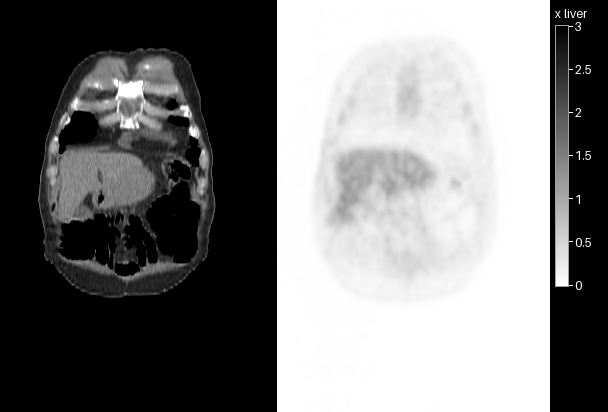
PET/CT with FDG, coronal reformat; CT on the left, PET in inverted gray scale on the right.
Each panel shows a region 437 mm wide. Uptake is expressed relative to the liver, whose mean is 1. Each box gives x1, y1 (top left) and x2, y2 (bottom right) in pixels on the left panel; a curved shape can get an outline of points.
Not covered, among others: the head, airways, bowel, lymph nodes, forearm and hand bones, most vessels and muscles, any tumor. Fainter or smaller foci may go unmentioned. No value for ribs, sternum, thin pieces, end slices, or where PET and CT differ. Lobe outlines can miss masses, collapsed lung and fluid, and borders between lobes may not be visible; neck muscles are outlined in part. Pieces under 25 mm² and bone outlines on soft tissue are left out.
The plane lies in the front part of the trunk.
Gallbladder, x1=74 y1=203 x2=90 y2=217, mean uptake 0.5 times the liver's. Liver x1=59 y1=150 x2=150 y2=221: mean uptake on this slice 0.9 times the whole liver's mean. Right middle lobe x1=59 y1=112 x2=96 y2=152: mean uptake 0.2 times the liver's. Left upper lobe: x1=186 y1=137 x2=199 y2=164 and x1=170 y1=115 x2=188 y2=124 and x1=167 y1=100 x2=176 y2=108. The stomach is at outline 150,172 153,175 153,183 150,193 145,199 139,199 138,202 132,202 131,205 113,205 112,208 96,208 94,205 92,197 96,190 114,190 115,194 126,194 127,190 142,190 143,187 149,186 151,180, mean uptake 0.5 times the liver's. Sternum: x1=116 y1=81 x2=144 y2=127. Right ribs at x1=72 y1=100 x2=74 y2=108 and x1=61 y1=115 x2=69 y2=124. Left ribs at x1=183 y1=106 x2=190 y2=118 and x1=190 y1=125 x2=198 y2=136.